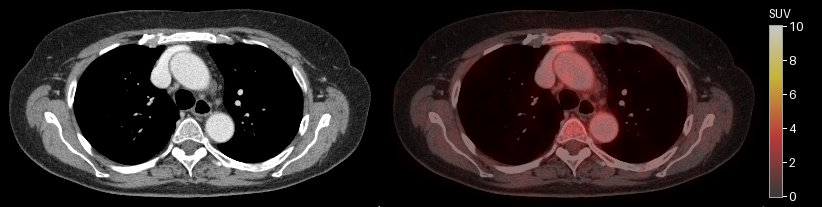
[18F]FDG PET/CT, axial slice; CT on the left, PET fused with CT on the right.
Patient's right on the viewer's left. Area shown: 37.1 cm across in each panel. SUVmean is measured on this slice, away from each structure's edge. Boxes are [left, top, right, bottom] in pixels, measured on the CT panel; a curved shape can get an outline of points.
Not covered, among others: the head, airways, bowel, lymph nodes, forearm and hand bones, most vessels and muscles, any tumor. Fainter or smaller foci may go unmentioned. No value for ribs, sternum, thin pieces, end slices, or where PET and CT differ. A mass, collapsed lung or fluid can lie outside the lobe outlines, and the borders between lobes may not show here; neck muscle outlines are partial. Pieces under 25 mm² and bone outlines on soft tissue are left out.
Chest.
[{"structure": "lower lobe of the left lung", "location": "[219, 145, 268, 161]"}, {"structure": "upper lobe of the left lung", "location": "[209, 43, 302, 156]", "uptake": "mean SUV 0.5"}, {"structure": "upper lobe of the right lung", "location": "[74, 45, 178, 163]", "uptake": "mean SUV 0.5"}, {"structure": "aorta", "location": "[171, 53, 210, 90] and [206, 113, 233, 142]", "uptake": "mean SUV 1.9"}, {"structure": "left paraspinal muscles", "location": "[194, 160, 227, 179]", "uptake": "mean SUV 0.8"}, {"structure": "right paraspinal muscles", "location": "[154, 160, 185, 178]", "uptake": "mean SUV 0.7"}, {"structure": "left scapula", "location": "outline 325,114 330,117 328,124 318,131 315,141 306,152 288,163 280,175 274,175 286,162 298,156 312,141 318,123"}, {"structure": "right scapula", "location": "outline 46,112 50,112 57,119 63,138 91,162 98,171 106,175 97,176 93,167 66,145 57,126 47,121"}, {"structure": "sternum", "location": "[161, 32, 215, 42]"}, {"structure": "vertebrae (parts of two levels)", "location": "[174, 119, 204, 142] and [174, 148, 182, 152] and [195, 148, 205, 152] and [172, 151, 205, 173]", "uptake": "mean SUV 2.6"}, {"structure": "right ribs", "location": "[100, 45, 118, 55] and [68, 83, 76, 107] and [78, 134, 91, 155] and [161, 141, 173, 156] and [115, 157, 159, 172]"}, {"structure": "left ribs", "location": "[245, 39, 267, 47] and [294, 68, 305, 92] and [299, 116, 307, 135] and outline 206,140 223,155 251,165 261,165 291,149 275,166 248,170 222,164 207,149"}]